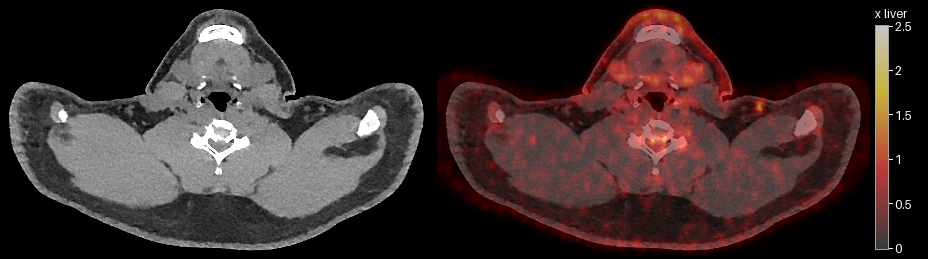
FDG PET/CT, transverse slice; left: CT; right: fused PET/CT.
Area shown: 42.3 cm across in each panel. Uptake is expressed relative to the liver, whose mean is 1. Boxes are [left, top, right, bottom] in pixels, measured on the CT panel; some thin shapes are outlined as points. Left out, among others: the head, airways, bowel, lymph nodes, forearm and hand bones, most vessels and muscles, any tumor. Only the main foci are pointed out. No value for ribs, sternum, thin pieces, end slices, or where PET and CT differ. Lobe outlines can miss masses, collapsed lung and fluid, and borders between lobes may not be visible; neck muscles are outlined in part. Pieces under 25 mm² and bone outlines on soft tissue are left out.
Level of the middle cervical spine.
Anatomy and uptake:
- Left deep back muscles (part): [226, 154, 256, 189]; mean uptake 0.3 times the liver's
- Right deep back muscles (part): [179, 154, 208, 184]; mean uptake 0.3 times the liver's
- Left clavicle: [350, 109, 380, 135]; mean uptake 0.4 times the liver's
- Right clavicle: [57, 107, 71, 126]
- Cervical vertebrae (parts of two levels): [215, 119, 231, 126] and outline 210,124 223,135 234,127 238,138 248,138 248,148 232,152 223,159 222,172 217,172 217,162 208,152 190,144 194,137 190,132 203,136 206,132 203,125